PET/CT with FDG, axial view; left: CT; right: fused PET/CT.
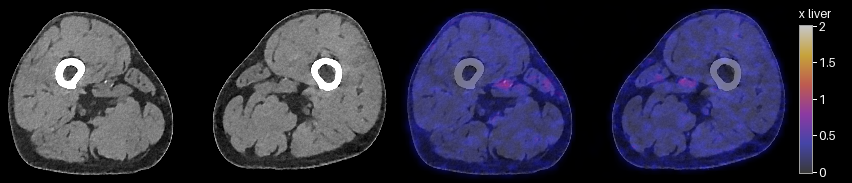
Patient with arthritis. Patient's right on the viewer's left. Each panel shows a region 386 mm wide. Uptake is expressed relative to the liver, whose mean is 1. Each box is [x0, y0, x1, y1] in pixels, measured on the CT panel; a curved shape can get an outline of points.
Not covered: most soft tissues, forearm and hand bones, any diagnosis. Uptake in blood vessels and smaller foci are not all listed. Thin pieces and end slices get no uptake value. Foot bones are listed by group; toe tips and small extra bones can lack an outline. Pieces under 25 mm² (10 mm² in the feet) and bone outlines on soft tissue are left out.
The slice passes through the thighs.
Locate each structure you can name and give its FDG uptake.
Left femur, [312, 57, 343, 90], mean uptake 0.1 times the liver's. The right femur is at [55, 57, 85, 88], mean uptake 0.1 times the liver's.